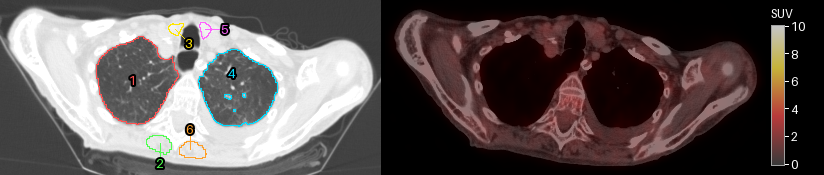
FDG PET/CT, axial view (lung window); CT on the left, PET fused with CT on the right.
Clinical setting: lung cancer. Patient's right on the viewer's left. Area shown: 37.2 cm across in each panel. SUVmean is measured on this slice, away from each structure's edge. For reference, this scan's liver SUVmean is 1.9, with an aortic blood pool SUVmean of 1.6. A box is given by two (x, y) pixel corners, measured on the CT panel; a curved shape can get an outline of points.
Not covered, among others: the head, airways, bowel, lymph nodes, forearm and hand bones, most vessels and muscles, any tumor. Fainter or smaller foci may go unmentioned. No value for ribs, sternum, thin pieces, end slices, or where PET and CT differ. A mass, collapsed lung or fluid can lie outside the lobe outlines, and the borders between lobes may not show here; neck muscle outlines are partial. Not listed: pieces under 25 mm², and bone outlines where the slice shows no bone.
Chest.
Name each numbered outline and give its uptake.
1: right upper lobe, SUVmean about 0.4, well below the liver
2: right deep back muscles, SUVmean about 0.8
3: right thyroid lobe
4: left upper lobe, SUVmean about 0.5, well below the liver
5: left thyroid lobe
6: left deep back muscles, SUVmean about 1.0
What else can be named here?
Left clavicle: (258, 38)-(287, 58)
Right clavicle: (79, 20)-(112, 36)
Left humerus: (332, 57)-(352, 82)
Left scapula: outline (351, 62) (356, 68) (356, 82) (361, 90) (359, 96) (323, 116) (288, 147) (253, 155) (254, 146) (251, 144) (267, 130) (263, 136) (266, 138) (287, 110) (293, 107) (285, 122) (278, 127) (278, 131) (283, 133) (276, 140) (295, 131) (323, 104) (340, 95) (344, 90) (341, 83) (352, 73) and (297, 58)-(320, 88); SUVmean about 1.1
Right scapula: outline (32, 15) (40, 18) (37, 52) (60, 92) (72, 102) (79, 96) (78, 79) (87, 88) (91, 103) (88, 111) (99, 126) (96, 138) (69, 117) (44, 80) (18, 55) (16, 31) and (60, 28)-(76, 51); SUVmean about 0.8
Vertebrae (parts of three levels): (175, 73)-(198, 92) and (170, 92)-(198, 114) and outline (169, 118) (176, 133) (182, 132) (191, 121) (192, 128) (205, 141) (186, 138) (175, 148) (163, 132) (147, 131) (152, 125); SUVmean about 1.9
Right ribs: (119, 35)-(135, 41) and (95, 47)-(106, 55) and (89, 62)-(94, 72) and (90, 81)-(97, 92) and (99, 109)-(115, 123) and (153, 109)-(167, 121)
Left ribs: (243, 49)-(258, 60) and (273, 72)-(282, 80) and (278, 89)-(283, 97) and (267, 109)-(275, 121) and (196, 119)-(208, 134) and (243, 135)-(258, 148)